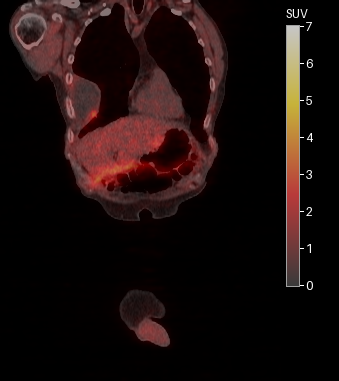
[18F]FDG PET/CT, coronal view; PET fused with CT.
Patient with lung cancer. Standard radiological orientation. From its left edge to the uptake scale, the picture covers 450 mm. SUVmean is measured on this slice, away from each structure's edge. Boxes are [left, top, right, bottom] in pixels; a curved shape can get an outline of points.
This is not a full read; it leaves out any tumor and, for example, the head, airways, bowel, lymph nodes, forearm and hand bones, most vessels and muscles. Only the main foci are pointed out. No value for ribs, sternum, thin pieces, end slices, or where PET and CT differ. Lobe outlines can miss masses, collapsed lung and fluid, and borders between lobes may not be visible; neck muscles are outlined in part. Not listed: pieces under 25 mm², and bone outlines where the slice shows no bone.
The plane lies in the front part of the trunk.
Liver, [76, 116, 176, 179], mean SUV 1.6. The lower lobe of the left lung is at [192, 126, 197, 134]. Middle lobe of the right lung, [83, 83, 132, 132], mean SUV 0.3. The upper lobe of the left lung is at [145, 8, 209, 138], mean SUV 0.2. Upper lobe of the right lung [73, 6, 137, 87]: mean SUV 0.3. Stomach with its contents, [139, 128, 190, 170], mean SUV 0.7. The heart muscle is at [165, 92, 184, 115]. The right atrium is at [128, 88, 131, 95]. The left ventricle is at [173, 99, 179, 112]. Right ventricle, [135, 73, 174, 117], mean SUV 0.8. Pulmonary artery: [153, 68, 164, 72]. The left clavicle is at [182, 0, 189, 1]. Right clavicle, [61, 0, 78, 8] and [36, 0, 39, 3], mean SUV 0.5. Right humerus [15, 11, 45, 48]: mean SUV 0.4. Right scapula at [21, 4, 30, 12] and [52, 13, 60, 20]. The right ribs are at [100, 8, 109, 14] and [85, 19, 90, 25] and [74, 38, 79, 44] and [68, 54, 73, 63] and [66, 73, 71, 83] and [66, 98, 73, 117] and [68, 130, 72, 140]. Left ribs: [171, 9, 181, 14] and [189, 21, 195, 29] and [198, 39, 203, 46] and [205, 58, 209, 65] and [210, 79, 214, 89] and [204, 114, 209, 127] and [208, 137, 214, 145].
There is a focus of increased uptake in the chest, right of the midline, next to the middle lobe of the right lung (SUV up to 3.1 here), at [91, 111, 95, 117].